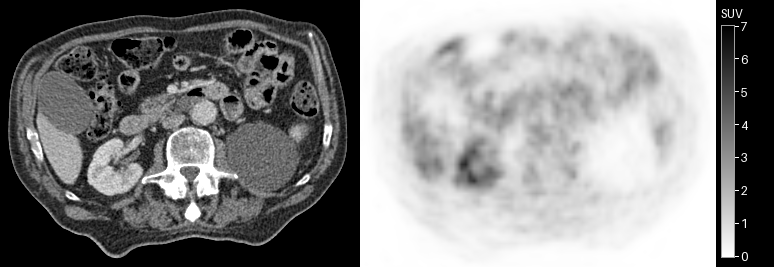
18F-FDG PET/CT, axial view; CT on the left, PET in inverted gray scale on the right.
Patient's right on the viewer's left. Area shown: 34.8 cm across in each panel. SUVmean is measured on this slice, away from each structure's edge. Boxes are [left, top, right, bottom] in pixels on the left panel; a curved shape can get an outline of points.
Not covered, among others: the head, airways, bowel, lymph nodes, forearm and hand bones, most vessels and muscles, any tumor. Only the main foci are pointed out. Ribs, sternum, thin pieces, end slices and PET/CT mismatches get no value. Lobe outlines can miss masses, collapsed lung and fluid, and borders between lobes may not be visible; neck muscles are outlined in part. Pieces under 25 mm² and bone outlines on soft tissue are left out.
Abdomen.
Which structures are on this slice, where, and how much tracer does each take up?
[{"structure": "gallbladder", "location": "[42, 73, 93, 132]", "uptake": "SUVmean about 1.2"}, {"structure": "left kidney", "location": "[288, 122, 310, 143]"}, {"structure": "right kidney", "location": "[88, 138, 142, 195]", "uptake": "SUVmean about 3.6"}, {"structure": "liver", "location": "[36, 110, 82, 184]", "uptake": "SUVmean about 2.7"}, {"structure": "pancreas", "location": "[140, 95, 173, 118]", "uptake": "SUVmean about 2.3"}, {"structure": "aorta", "location": "[190, 101, 216, 124]", "uptake": "SUVmean about 2.2"}, {"structure": "inferior vena cava", "location": "[162, 113, 184, 127]"}, {"structure": "left deep back muscles", "location": "[203, 187, 256, 226]", "uptake": "SUVmean about 1.0"}, {"structure": "right deep back muscles", "location": "[125, 192, 182, 229]", "uptake": "SUVmean about 1.0"}, {"structure": "left psoas", "location": "[217, 142, 226, 164]"}, {"structure": "right psoas", "location": "[154, 145, 162, 169]"}, {"structure": "vertebrae (parts of two levels)", "location": "[142, 127, 229, 195] and [197, 181, 209, 197] and [173, 182, 186, 198] and [185, 202, 199, 220]", "uptake": "SUVmean about 1.9"}, {"structure": "right ribs", "location": "[30, 139, 42, 160] and [67, 192, 79, 200]"}, {"structure": "left ribs", "location": "[324, 125, 330, 146] and [296, 175, 309, 184]"}]
Increased uptake in or close to the right kidney lies at [99, 150, 117, 183]; peak SUV 5.9 in this picture.